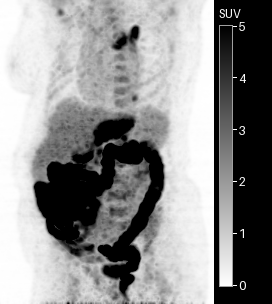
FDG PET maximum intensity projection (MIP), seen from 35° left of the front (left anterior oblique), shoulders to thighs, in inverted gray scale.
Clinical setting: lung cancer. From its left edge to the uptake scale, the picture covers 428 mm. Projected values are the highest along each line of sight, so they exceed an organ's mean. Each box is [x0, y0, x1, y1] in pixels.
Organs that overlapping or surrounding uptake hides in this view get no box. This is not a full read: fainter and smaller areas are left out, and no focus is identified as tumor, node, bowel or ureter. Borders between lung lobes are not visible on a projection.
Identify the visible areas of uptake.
[{"structure": "liver", "location": "[26, 97, 137, 192]", "uptake": "around SUV 2.5 as projected"}, {"structure": "spleen", "location": "[120, 105, 169, 159]", "uptake": "around SUV 2.0 as projected"}, {"structure": "stomach with its contents", "location": "[65, 113, 137, 169]", "uptake": "peak above the display maximum of SUV 5"}, {"structure": "left kidney", "location": "[128, 132, 162, 184]", "uptake": "peak above the display maximum of SUV 5"}, {"structure": "right kidney", "location": "[70, 143, 107, 190]", "uptake": "peak above the display maximum of SUV 5"}, {"structure": "bladder", "location": "[96, 245, 138, 294]", "uptake": "peak above the display maximum of SUV 5"}]
An area of increased uptake lies in the chest, left of the midline, covering [110, 24, 140, 49]; peak above the display maximum of SUV 5. There is a focus of increased uptake over the left adrenal (peak above the display maximum of SUV 5), at [121, 135, 126, 141]. A focus of increased uptake lies in the chest, left of the midline, at [131, 95, 137, 102]; SUV up to 4.0 here.
There is also increased uptake at [33, 139, 150, 256] and [117, 245, 141, 274] on this projection (highest among them: peak above the display maximum of SUV 5).